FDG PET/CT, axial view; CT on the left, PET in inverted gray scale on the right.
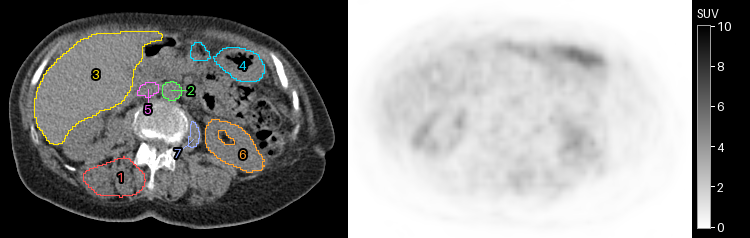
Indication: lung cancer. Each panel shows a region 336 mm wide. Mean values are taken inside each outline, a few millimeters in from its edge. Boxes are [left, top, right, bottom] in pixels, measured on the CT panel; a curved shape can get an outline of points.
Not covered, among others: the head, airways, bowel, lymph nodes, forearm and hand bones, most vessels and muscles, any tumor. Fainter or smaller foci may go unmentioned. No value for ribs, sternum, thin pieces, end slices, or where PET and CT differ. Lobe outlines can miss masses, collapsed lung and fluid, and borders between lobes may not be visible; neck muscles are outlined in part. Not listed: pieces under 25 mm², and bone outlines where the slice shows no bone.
Abdomen.
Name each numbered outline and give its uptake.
1: right deep back muscles, SUVmean about 1.0
2: aorta, SUVmean about 1.4
3: liver, SUVmean about 1.7
4: stomach, SUVmean about 3.4; in or next to it: peak SUV 5.5 in this picture
5: inferior vena cava, SUVmean about 1.2
6: left kidney, SUVmean about 2.2
7: left psoas
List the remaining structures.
Right kidney: [63, 116, 102, 160]; SUVmean about 2.2
Pancreas: [146, 54, 195, 78]; SUVmean about 1.4
Left deep back muscles: [159, 161, 224, 200]; SUVmean about 1.6
Right psoas: [116, 113, 132, 141]; SUVmean about 1.2
Vertebrae (parts of two levels): outline 180,113 184,116 185,121 182,125 181,138 178,141 151,137 143,132 155,127 157,131 162,133 175,133 179,129 179,125 182,124 180,123 182,118 and [134, 142, 147, 164] and [166, 147, 175, 169] and [142, 150, 167, 187]
Right ribs: [33, 66, 42, 81] and [31, 127, 36, 140] and [65, 165, 75, 169]
Left rib: [294, 97, 298, 109]